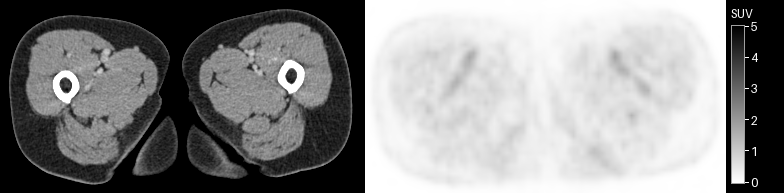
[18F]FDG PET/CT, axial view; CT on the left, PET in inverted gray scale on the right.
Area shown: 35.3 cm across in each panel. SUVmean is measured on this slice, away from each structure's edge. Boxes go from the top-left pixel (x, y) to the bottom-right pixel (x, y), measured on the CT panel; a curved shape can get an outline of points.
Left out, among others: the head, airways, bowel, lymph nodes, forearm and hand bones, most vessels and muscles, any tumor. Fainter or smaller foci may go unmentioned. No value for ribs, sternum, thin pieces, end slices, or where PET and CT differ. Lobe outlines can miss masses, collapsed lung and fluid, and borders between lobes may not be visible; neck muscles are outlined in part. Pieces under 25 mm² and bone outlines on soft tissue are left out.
Level of the upper thighs, below the pelvic bones.
Left gluteus maximus, (247, 109) to (302, 156), SUVmean about 0.5. Right gluteus maximus, (59, 121) to (114, 162), SUVmean about 0.6. The left femur is at (278, 60) to (304, 93), SUVmean about 0.7. The right femur is at (53, 70) to (79, 102), SUVmean about 0.6.